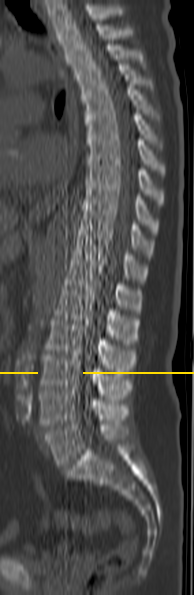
The yellow line on this side view shows where the following axial slice lies.
The slice is at L3.
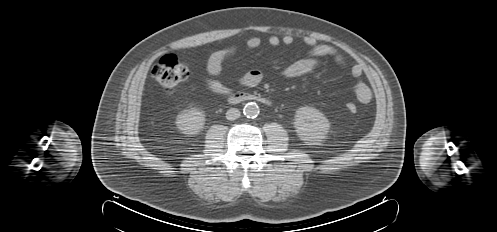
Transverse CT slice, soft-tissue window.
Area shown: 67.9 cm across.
Cross-sectional areas at the third lumbar vertebra:
Visceral fat: 305 cm²
Subcutaneous fat: 302 cm²
Skeletal muscle: 212 cm², mean density 26 HU